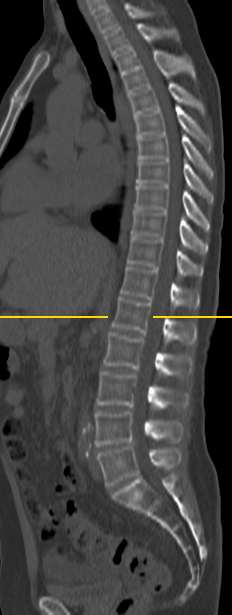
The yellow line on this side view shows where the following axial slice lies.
The line runs through the body of L1.
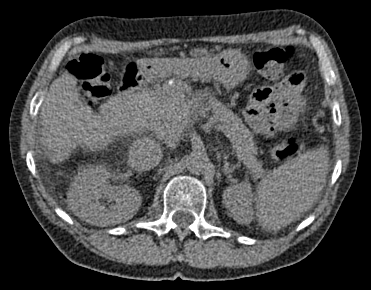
Axial CT, soft-tissue window.
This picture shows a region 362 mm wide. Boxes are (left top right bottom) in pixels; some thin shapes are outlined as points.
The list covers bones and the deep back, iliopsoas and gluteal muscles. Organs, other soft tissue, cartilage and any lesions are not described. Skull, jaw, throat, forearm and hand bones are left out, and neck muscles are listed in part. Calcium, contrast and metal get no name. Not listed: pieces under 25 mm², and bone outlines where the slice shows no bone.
L1 vertebra at outline 179,175 195,178 203,184 206,194 203,219 229,236 211,234 204,239 199,237 190,228 196,217 192,211 183,208 170,215 177,227 171,227 166,233 158,234 150,228 138,227 138,223 157,221 162,216 165,188. The left 8th rib is at (327 71 334 82). The left 9th rib is at (333 101 340 123). Left 10th rib at (333 160 340 182). The left 11th rib is at (298 217 314 230). Left 12th rib at (239 237 255 244). Right 9th rib at (31 94 41 114). The right 10th rib is at (27 152 33 173). The right 11th rib is at (54 209 70 222). The right 12th rib is at (108 228 123 233). Left deep back muscles: (187 238 269 267). Right deep back muscles: (94 235 175 262).